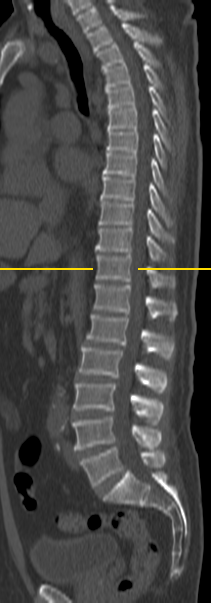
The yellow line on this side view shows where the following axial slice lies.
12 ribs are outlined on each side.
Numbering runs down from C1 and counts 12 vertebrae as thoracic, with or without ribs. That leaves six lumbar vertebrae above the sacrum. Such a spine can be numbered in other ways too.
Level: T12.
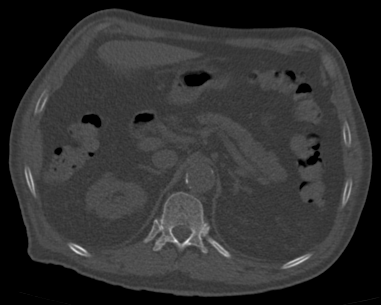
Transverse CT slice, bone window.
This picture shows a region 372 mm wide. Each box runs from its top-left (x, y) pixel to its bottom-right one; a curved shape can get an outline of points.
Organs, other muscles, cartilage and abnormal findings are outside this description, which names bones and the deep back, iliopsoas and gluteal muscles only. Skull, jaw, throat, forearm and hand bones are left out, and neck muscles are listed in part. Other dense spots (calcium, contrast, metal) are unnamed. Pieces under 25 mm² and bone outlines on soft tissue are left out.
Anatomy:
T12 vertebra: (153, 192) to (206, 253)
Left 9th rib: (343, 121) to (349, 145)
Left 10th rib: (343, 178) to (351, 205)
Left 11th rib: (281, 252) to (312, 268)
Left 12th rib: (208, 238) to (231, 257) and (203, 227) to (208, 236)
Right 9th rib: (35, 89) to (48, 112)
Right 10th rib: (24, 166) to (34, 194)
Right 11th rib: (67, 243) to (89, 256)
Right 12th rib: (143, 220) to (160, 242)
Left deep back muscles: (183, 250) to (259, 280)
Right deep back muscles: (112, 247) to (174, 273)